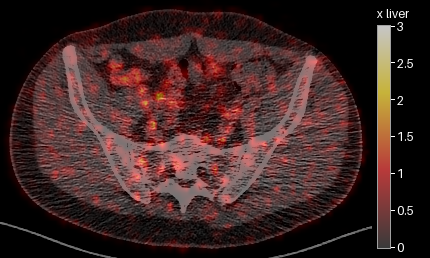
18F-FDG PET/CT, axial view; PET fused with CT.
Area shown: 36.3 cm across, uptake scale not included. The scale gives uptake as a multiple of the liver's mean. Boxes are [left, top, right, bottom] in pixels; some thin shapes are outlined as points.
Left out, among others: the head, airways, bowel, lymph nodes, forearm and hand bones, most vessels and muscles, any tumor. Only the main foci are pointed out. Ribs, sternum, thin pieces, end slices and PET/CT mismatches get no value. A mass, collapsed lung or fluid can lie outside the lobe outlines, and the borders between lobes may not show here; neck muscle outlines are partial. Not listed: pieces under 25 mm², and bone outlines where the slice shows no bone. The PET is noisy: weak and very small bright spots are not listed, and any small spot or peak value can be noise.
Pelvis.
[{"structure": "left iliac artery", "location": "[235, 95, 242, 103]"}, {"structure": "right iliac artery", "location": "[138, 86, 147, 94]"}, {"structure": "left iliac vein", "location": "[226, 106, 239, 123]"}, {"structure": "right iliac vein", "location": "[148, 96, 151, 109]"}, {"structure": "left deep back muscles", "location": "[191, 200, 214, 220]", "uptake": "mean uptake 0.3 times the liver's"}, {"structure": "right deep back muscles", "location": "[151, 195, 177, 217]", "uptake": "mean uptake 0.3 times the liver's"}, {"structure": "left gluteus maximus", "location": "outline 331,158 336,161 336,171 321,188 253,219 229,222 229,213 261,190 301,177", "uptake": "mean uptake 0.2 times the liver's"}, {"structure": "right gluteus maximus", "location": "outline 38,147 50,150 86,177 120,193 133,208 127,212 114,211 64,188 38,162", "uptake": "mean uptake 0.3 times the liver's"}, {"structure": "left gluteus medius", "location": "outline 332,84 339,87 344,96 341,142 327,156 318,157 284,176 266,179 266,172 278,158 314,125", "uptake": "mean uptake 0.3 times the liver's"}, {"structure": "right gluteus medius", "location": "outline 38,80 47,81 54,105 68,125 99,150 110,167 110,177 94,176 70,157 38,139 32,109 32,96", "uptake": "mean uptake 0.3 times the liver's"}, {"structure": "left gluteus minimus", "location": "outline 315,69 322,70 330,83 321,112 310,128 288,140 305,114", "uptake": "mean uptake 0.3 times the liver's"}, {"structure": "right gluteus minimus", "location": "outline 57,63 62,66 68,102 90,134 84,134 72,125 54,102 51,76", "uptake": "mean uptake 0.3 times the liver's"}, {"structure": "left iliopsoas", "location": "[238, 61, 301, 135]", "uptake": "mean uptake 0.3 times the liver's"}, {"structure": "right iliopsoas", "location": "[81, 66, 148, 132]", "uptake": "mean uptake 0.3 times the liver's"}, {"structure": "left ilium", "location": "outline 308,55 313,55 316,63 301,120 274,147 264,168 248,188 231,202 221,203 220,195 232,173 240,168 245,152 243,146 255,136 268,132 288,109", "uptake": "mean uptake 0.4 times the liver's"}, {"structure": "right ilium", "location": "outline 66,46 74,47 88,108 104,126 128,141 128,157 148,189 150,199 147,203 134,199 121,186 97,136 72,108 68,76 61,57", "uptake": "mean uptake 0.4 times the liver's"}, {"structure": "sacrum", "location": "[129, 133, 244, 212]", "uptake": "mean uptake 0.4 times the liver's"}]